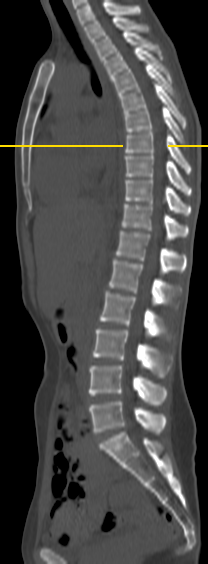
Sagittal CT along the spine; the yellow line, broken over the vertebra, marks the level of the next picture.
The line runs through the body of T8.
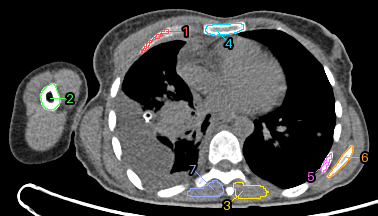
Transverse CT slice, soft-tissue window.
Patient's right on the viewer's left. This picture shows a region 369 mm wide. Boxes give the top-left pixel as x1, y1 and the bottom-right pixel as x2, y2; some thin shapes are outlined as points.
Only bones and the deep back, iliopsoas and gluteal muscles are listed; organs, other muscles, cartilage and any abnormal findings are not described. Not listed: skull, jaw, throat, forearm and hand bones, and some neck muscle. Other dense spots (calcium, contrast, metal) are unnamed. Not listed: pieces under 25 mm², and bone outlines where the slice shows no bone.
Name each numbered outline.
1: right 3rd rib
2: right humerus
3: left deep back muscles
4: sternum
5: left 7th rib
6: left scapula
7: right deep back muscles
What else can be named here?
Part of T7: x1=227 y1=187 x2=232 y2=193
T8 vertebra: x1=208 y1=131 x2=241 y2=164 and x1=196 y1=170 x2=249 y2=186
Left 4th rib: x1=324 y1=68 x2=334 y2=85
Left 5th rib: x1=335 y1=102 x2=340 y2=116
Left 6th rib: x1=333 y1=125 x2=340 y2=141
Left 8th rib: x1=282 y1=184 x2=306 y2=196
Right 4th rib: x1=112 y1=79 x2=118 y2=96
Right 5th rib: x1=109 y1=111 x2=114 y2=130
Right 6th rib: x1=113 y1=139 x2=120 y2=158
Right 7th rib: x1=129 y1=171 x2=143 y2=189
Right 8th rib: x1=158 y1=184 x2=186 y2=196